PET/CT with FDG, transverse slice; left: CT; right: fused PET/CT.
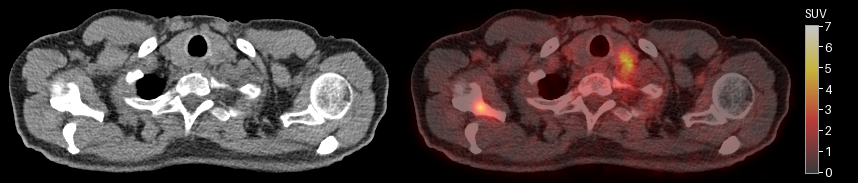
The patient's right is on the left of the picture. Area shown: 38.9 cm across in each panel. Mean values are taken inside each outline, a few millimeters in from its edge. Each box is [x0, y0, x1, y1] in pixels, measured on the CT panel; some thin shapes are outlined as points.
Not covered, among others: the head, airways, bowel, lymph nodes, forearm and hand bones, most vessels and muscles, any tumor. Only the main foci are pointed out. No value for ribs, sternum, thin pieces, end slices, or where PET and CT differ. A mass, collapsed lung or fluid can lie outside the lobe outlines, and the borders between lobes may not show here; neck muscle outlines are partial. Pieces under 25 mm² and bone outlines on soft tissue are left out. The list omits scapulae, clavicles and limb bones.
Lower neck and top of the chest.
Structures:
- Right upper lobe: [137, 77, 162, 99]
- Left deep back muscles: [194, 115, 219, 136]; SUVmean about 0.9
- Right deep back muscles: [159, 114, 182, 134]; SUVmean about 0.8
- Vertebrae (parts of two levels): [175, 74, 210, 95] and [154, 97, 185, 114] and [198, 100, 213, 108] and [181, 106, 210, 128] and [212, 109, 228, 119]; SUVmean about 1.6
- Right ribs: [127, 70, 142, 83] and outline 173,89 172,96 152,110 137,108 127,102 127,98 153,100
- Left ribs: [213, 80, 222, 86] and [239, 84, 259, 97] and [227, 109, 235, 115]
Focal uptake in the lower neck or upper chest, left of the midline, at [217, 51, 232, 76]: peak SUV 4.6 in this picture. There is a focus of increased uptake at the level of the lower neck or upper chest, 11 cm right of the midline (peak SUV 4.6 in this picture), at [73, 102, 85, 112].